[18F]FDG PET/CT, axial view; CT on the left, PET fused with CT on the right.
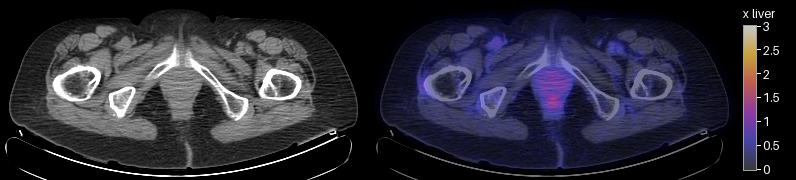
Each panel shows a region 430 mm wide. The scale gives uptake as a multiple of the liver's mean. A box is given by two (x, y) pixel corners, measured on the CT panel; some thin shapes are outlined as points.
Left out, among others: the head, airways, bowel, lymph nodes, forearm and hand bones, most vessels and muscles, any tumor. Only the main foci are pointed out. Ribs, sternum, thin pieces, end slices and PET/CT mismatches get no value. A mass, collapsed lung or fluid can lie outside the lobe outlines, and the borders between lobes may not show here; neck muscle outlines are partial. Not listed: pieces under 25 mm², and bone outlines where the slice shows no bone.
Pelvic level.
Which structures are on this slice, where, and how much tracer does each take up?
| Structure | Location | Uptake |
|---|---|---|
| left gluteus maximus | (213, 103)-(309, 142) | about 0.2 x liver |
| right gluteus maximus | (50, 102)-(155, 139) | about 0.2 x liver |
| left iliopsoas muscle | (257, 60)-(269, 72) | - |
| right iliopsoas muscle | (92, 48)-(110, 66) | about 0.3 x liver |
| left ischium and pubis | outline (187, 51) (224, 88) (247, 100) (247, 108) (239, 119) (234, 120) (227, 113) (222, 98) (208, 81) (192, 67) (185, 65) (184, 56) | about 0.2 x liver |
| right ischium | (109, 86)-(134, 117) | about 0.4 x liver |
| right pubis | outline (174, 49) (178, 55) (177, 64) (154, 78) (148, 78) (150, 72) (166, 59) | - |
| left femur | (260, 69)-(301, 100) | about 0.2 x liver |
| right femur | (53, 65)-(100, 101) | about 0.2 x liver |